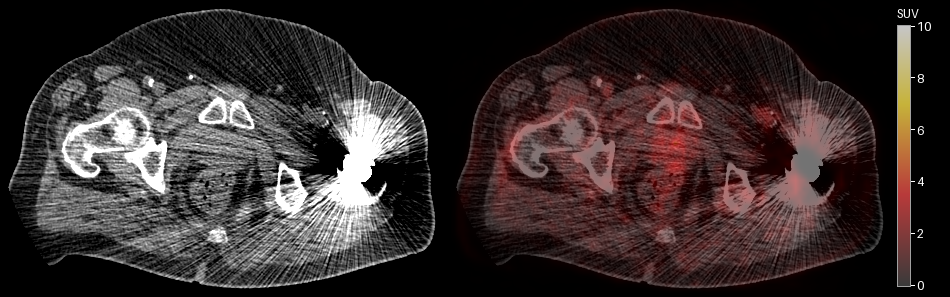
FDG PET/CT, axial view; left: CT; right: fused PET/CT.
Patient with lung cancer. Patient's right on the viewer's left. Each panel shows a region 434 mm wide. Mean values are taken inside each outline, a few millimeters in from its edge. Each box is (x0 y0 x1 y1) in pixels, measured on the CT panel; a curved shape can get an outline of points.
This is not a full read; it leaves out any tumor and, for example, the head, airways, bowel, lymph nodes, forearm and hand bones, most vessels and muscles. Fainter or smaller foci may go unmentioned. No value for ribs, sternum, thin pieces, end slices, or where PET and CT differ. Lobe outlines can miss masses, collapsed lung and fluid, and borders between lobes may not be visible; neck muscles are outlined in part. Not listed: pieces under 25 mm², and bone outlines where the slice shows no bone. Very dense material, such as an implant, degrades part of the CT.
Pelvic level.
On this slice:
- Right femoral artery: (143 76 153 86)
- Right femoral vein: (153 83 164 94)
- Left gluteus maximus: (228 213 356 268); mean SUV 0.8
- Right gluteus maximus: (42 176 192 257); mean SUV 0.8
- Right iliopsoas muscle: (105 78 141 103); mean SUV 1.0
- Left pelvic bone: (276 163 307 214); mean SUV 1.4
- Left pubis: (230 99 253 129); mean SUV 1.9
- Right ischium: (125 139 166 192); mean SUV 1.0
- Right pelvic bone: (199 96 226 123); mean SUV 1.6
- Coccyx or lowest sacrum: (210 229 226 242)
- Left femur: (332 146 376 205); mean SUV 0.7
- Right femur: (62 107 148 176); mean SUV 0.8